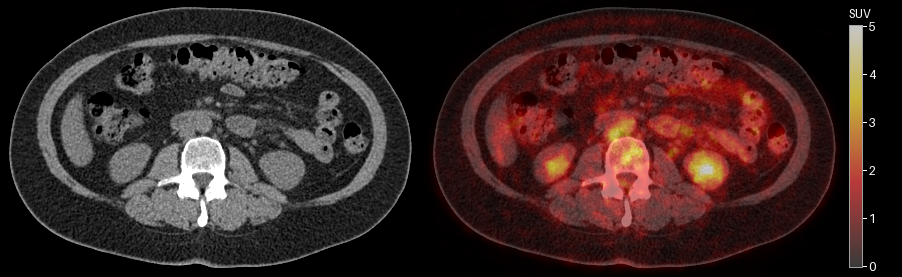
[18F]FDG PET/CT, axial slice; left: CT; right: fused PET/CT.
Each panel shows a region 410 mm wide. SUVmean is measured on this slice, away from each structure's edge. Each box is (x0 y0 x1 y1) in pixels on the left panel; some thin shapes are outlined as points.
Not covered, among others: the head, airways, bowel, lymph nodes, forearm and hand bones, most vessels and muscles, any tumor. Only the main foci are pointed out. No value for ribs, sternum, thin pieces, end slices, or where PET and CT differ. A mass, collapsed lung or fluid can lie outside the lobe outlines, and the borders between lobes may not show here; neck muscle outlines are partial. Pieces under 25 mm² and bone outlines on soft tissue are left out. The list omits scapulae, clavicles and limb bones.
The slice passes through the abdomen.
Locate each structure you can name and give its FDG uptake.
On this slice:
Left kidney: (259 150 305 188); SUVmean 3.3
Right kidney: (110 143 151 182)
Liver: (61 95 92 166)
Aorta: (193 115 212 132); SUVmean 2.8
Inferior vena cava: (179 124 195 135)
Left deep back muscles: (210 190 274 228); SUVmean 0.8
Right deep back muscles: (128 189 197 226); SUVmean 0.9
Left psoas: (229 147 255 182); SUVmean 1.0
Right psoas: (152 144 177 177); SUVmean 1.1
Vertebrae (parts of two levels): (158 136 228 197) and (185 186 197 197) and (205 187 217 199) and (198 203 208 225); SUVmean 2.4
Increased uptake in or close to the left kidney lies at (276 165 288 173); peak above SUV 5, the top of the scale.